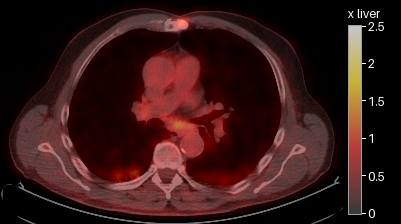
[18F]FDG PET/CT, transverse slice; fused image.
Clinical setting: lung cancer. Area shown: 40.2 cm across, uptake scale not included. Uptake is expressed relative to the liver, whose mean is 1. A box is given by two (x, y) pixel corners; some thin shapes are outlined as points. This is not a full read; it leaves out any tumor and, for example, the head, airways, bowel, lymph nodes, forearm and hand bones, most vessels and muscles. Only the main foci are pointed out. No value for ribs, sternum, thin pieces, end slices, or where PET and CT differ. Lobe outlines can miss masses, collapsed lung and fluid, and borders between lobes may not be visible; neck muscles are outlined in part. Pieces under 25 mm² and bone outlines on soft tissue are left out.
Chest.
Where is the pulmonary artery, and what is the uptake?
At (142, 58)-(198, 115) and (215, 121)-(224, 135); mean uptake 0.7 times the liver's.
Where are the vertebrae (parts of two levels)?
At (154, 143)-(181, 169) and (152, 174)-(159, 182) and (172, 175)-(180, 182) and (155, 180)-(181, 193).
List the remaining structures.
Sternum: (165, 19)-(187, 31)
Left upper lobe: (182, 30)-(279, 149); mean uptake 0.2 times the liver's
Left lower lobe: (187, 128)-(265, 186); mean uptake 0.4 times the liver's
Right lower lobe: (74, 122)-(168, 181); mean uptake 0.3 times the liver's
Aorta: (143, 56)-(173, 87) and (181, 131)-(204, 158); mean uptake 0.7 times the liver's
Left deep back muscles: (173, 187)-(202, 203); mean uptake 0.5 times the liver's
Right deep back muscles: (135, 185)-(163, 203); mean uptake 0.4 times the liver's
Right scapula: outline (42, 143) (49, 144) (62, 161) (67, 173) (74, 179) (80, 181) (88, 189) (65, 173) (61, 163) (54, 154) (49, 151) (40, 150) (38, 147)
Right ribs: (76, 36)-(112, 80) and (62, 108)-(68, 123) and (62, 137)-(71, 150) and (73, 159)-(90, 179) and outline (152, 165) (154, 167) (153, 173) (138, 185) (130, 188) (114, 187) (115, 184) (130, 182) (141, 177)
Left scapula: outline (297, 144) (301, 145) (304, 150) (291, 155) (276, 177) (257, 191) (254, 191) (262, 183) (272, 179) (279, 172) (282, 163) (292, 148)
Left ribs: outline (263, 52) (272, 58) (278, 69) (283, 85) (284, 101) (281, 101) (273, 69) and (274, 129)-(283, 146) and (258, 155)-(270, 172) and (179, 166)-(196, 186) and (228, 181)-(248, 193)
Right upper lobe: (68, 30)-(177, 140); mean uptake 0.2 times the liver's